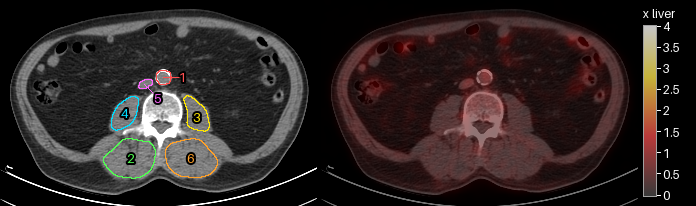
[18F]FDG PET/CT, transverse slice; CT on the left, PET fused with CT on the right.
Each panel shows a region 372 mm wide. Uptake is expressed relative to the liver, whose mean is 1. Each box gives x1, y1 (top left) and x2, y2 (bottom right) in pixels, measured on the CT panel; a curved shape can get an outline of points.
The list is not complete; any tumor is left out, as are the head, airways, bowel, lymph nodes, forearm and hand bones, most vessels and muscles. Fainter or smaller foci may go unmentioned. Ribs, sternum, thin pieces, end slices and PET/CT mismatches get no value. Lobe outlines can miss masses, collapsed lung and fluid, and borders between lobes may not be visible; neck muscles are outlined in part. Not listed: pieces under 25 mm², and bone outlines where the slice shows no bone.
The slice passes through the abdomen.
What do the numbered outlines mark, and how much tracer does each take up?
1: aorta
2: right deep back muscles, mean uptake 0.3 times the liver's
3: left psoas, mean uptake 0.3 times the liver's
4: right psoas, mean uptake 0.3 times the liver's
5: inferior vena cava
6: left deep back muscles, mean uptake 0.3 times the liver's
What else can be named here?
Vertebra: x1=124 y1=92 x2=183 y2=147; mean uptake 0.5 times the liver's